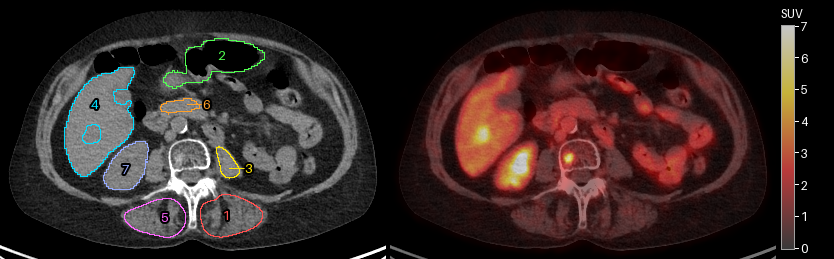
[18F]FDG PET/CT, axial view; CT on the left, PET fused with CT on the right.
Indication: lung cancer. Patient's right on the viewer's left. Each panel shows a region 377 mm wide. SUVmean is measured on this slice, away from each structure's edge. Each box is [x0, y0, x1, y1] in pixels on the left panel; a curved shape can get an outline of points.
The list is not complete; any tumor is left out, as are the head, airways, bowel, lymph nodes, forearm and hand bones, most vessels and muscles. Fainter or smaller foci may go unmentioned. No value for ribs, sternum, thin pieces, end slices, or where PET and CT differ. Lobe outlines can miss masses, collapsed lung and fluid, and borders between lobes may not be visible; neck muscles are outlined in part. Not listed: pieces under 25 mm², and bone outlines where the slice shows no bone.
The slice passes through the abdomen.
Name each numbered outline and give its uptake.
1: left paraspinal muscles, mean SUV 0.7
2: stomach with its contents, mean SUV 0.5
3: left psoas muscle, mean SUV 0.8
4: liver, mean SUV 2.9
5: right paraspinal muscles, mean SUV 0.8
6: pancreas, mean SUV 1.9
7: right kidney, mean SUV 5.2
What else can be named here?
Gallbladder: [114, 90, 130, 103]
Aorta: [171, 117, 187, 132]; mean SUV 2.4
IVC: [165, 129, 174, 140]
Right psoas muscle: [146, 149, 163, 181]; mean SUV 0.9
Vertebrae (parts of two levels): outline 184,139 201,142 209,157 206,168 182,169 173,174 188,187 204,180 207,194 196,203 196,224 192,228 188,226 188,201 182,194 167,189 144,198 166,186 171,178 169,149 and [205, 179, 215, 196]; mean SUV 1.2 outside the focus
Increased uptake in or close to the right kidney lies at [116, 150, 139, 184]; peak above the display maximum of SUV 7.
There is a focus of increased uptake in the spine (SUV up to 6.4 here), at [175, 154, 181, 161].
There is also increased uptake at [85, 126, 99, 142] (SUV up to 6.7 here).